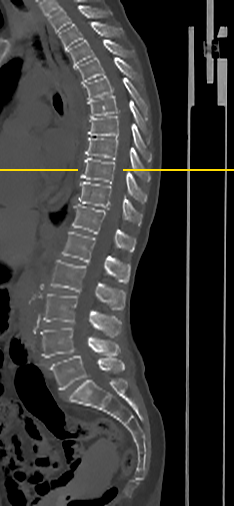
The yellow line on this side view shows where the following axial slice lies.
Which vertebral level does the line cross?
The slice is at T10.
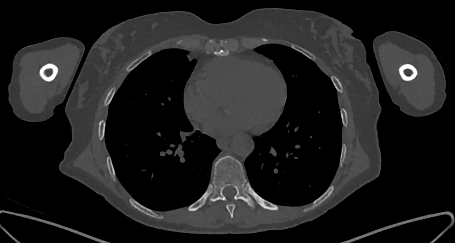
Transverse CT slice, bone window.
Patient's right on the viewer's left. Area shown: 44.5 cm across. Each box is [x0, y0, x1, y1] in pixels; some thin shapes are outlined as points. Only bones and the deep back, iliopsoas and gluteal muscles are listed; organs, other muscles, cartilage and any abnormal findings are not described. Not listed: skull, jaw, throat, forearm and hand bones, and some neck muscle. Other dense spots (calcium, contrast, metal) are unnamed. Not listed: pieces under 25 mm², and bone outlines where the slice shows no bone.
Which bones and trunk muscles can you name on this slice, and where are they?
Anatomy:
Part of T9: [227, 204, 235, 219]
T10 vertebra: [204, 155, 256, 208]
Left 5th rib: [292, 44, 314, 60]
Left 6th rib: [332, 76, 342, 92]
Left 7th rib: [341, 109, 346, 126]
Left 8th rib: [340, 144, 345, 166]
Left 9th rib: [303, 186, 333, 211]
Left 10th rib: [245, 183, 279, 210]
Right 5th rib: [126, 52, 151, 71]
Right 6th rib: [104, 87, 114, 105]
Right 7th rib: [98, 121, 105, 138]
Right 8th rib: [107, 156, 114, 180]
Right 9th rib: [129, 198, 162, 219]
Right 10th rib: [187, 185, 213, 211]
Sternum: [211, 41, 228, 55]
Left humerus: [399, 63, 418, 81]
Right humerus: [39, 62, 57, 81]
Left deep back muscles: [235, 204, 279, 223]
Right deep back muscles: [189, 204, 228, 222]